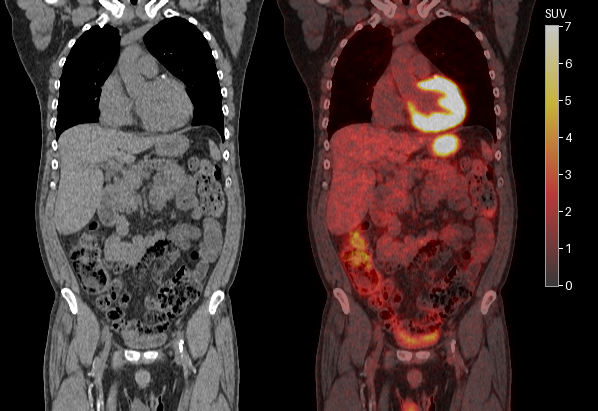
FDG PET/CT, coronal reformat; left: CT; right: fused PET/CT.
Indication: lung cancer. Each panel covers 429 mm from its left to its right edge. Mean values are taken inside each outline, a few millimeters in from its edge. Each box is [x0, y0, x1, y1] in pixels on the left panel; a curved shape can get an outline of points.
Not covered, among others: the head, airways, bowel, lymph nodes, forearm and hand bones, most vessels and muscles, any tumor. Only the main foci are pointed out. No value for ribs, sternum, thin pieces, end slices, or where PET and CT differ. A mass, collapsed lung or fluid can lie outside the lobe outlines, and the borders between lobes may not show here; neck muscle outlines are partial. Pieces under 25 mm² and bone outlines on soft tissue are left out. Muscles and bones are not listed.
The plane lies in the middle of the trunk.
| Structure | Location | Uptake |
|---|---|---|
| urinary bladder | [129, 340, 160, 346] | peak SUV 3.7 in this picture |
| liver | [54, 124, 163, 234] | SUVmean 1.9 |
| left lower lobe | [193, 101, 223, 140] | SUVmean 0.4 |
| right lower lobe | [56, 116, 97, 136] | - |
| right middle lobe | [57, 75, 107, 121] | SUVmean 0.4 |
| left upper lobe | [144, 17, 221, 112] | SUVmean 0.5 |
| right upper lobe | [59, 24, 119, 85] | SUVmean 0.5 |
| pancreas | outline 144,158 149,160 151,158 164,158 165,160 173,160 176,164 162,170 157,170 156,168 151,168 150,170 147,168 145,170 143,168 142,172 136,176 139,180 136,186 136,200 138,201 136,209 132,209 129,213 122,211 118,207 122,176 131,165 136,165 | SUVmean 1.8 |
| spleen | [208, 139, 220, 159] | SUVmean 1.5 |
| stomach | [155, 133, 188, 157] | above SUV 7, the top of the scale |
| left thyroid lobe | [135, 0, 140, 10] | - |
| right thyroid lobe | [126, 0, 128, 3] | - |
| myocardium | outline 160,77 170,77 182,83 192,101 192,115 182,127 172,128 171,130 153,130 152,128 144,127 137,115 138,105 140,112 150,124 172,126 183,119 186,113 186,101 179,93 178,88 171,83 160,85 159,87 151,87 149,85 149,81 | above SUV 7, the top of the scale |
| right atrium | [99, 75, 131, 125] | SUVmean 1.3 |
| left ventricle | [136, 84, 185, 125] | SUVmean 4.8 |
| aorta | [118, 45, 144, 95] | SUVmean 1.4 |
| left external iliac or femoral artery | [177, 330, 187, 357] | - |
| right external iliac or femoral artery | [102, 325, 107, 337] | - |
| right femoral artery | [94, 358, 98, 363] | - |
| left external iliac or femoral vein | [173, 340, 180, 357] | - |
| right external iliac or femoral vein | [102, 332, 110, 359] | - |
| portal and splenic vein | [101, 158, 126, 174] and [137, 171, 150, 179] | - |
| pulmonary artery | [137, 56, 156, 76] | SUVmean 1.3 |
Increased uptake in or close to the urinary bladder lies at [153, 336, 161, 339]; peak SUV 4.3 in this picture.
There is also increased uptake at [81, 233, 85, 237] and [87, 240, 90, 243] (brightest of these: peak SUV 4.6 in this picture), outside the named organs.